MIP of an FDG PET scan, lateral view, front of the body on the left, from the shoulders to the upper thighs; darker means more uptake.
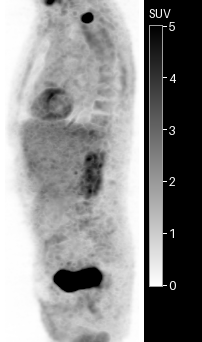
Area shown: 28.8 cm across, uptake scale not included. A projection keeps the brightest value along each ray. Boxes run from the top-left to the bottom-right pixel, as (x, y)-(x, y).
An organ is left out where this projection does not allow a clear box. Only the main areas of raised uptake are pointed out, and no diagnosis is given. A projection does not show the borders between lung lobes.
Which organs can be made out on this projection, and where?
| Structure | Location | Uptake |
|---|---|---|
| heart | (22, 79)-(82, 123) | SUV up to 4.8 here |
| liver | (18, 116)-(105, 206) | around SUV 2.4 as projected |
| bladder | (51, 263)-(104, 294) | peak above the display maximum of SUV 5 |
| kidney region | (68, 138)-(108, 203) | peak above the display maximum of SUV 5 |
There is a focus of increased uptake at the level of the chest (peak above the display maximum of SUV 5), at (80, 11)-(93, 23). A focus of increased uptake lies at the level of the lower neck, at (43, 0)-(62, 6); peak above the display maximum of SUV 5. A focus of increased uptake lies at the level of the chest, at (83, 31)-(95, 45); SUV up to 3.2 here.